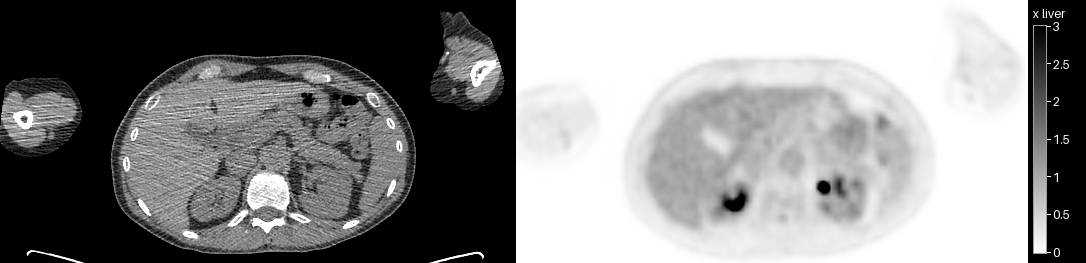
PET/CT with FDG, axial slice; left: CT; right: PET, darker meaning more uptake.
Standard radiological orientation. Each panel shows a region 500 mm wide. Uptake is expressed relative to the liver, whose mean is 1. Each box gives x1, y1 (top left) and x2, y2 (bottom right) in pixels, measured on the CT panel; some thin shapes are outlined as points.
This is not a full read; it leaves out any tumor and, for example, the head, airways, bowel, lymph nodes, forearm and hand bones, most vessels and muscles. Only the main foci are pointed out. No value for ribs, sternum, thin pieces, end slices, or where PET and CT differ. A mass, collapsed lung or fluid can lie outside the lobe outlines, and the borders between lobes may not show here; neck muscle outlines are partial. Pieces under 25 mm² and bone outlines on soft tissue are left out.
The slice passes through the abdomen.
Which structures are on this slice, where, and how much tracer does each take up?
Structures:
- Left adrenal: x1=296 y1=159 x2=303 y2=163
- Gallbladder: x1=187 y1=125 x2=212 y2=144
- Left kidney: x1=298 y1=167 x2=350 y2=218; about 1.2 x liver
- Right kidney: x1=192 y1=178 x2=240 y2=221; about 2.1 x liver
- Liver: x1=132 y1=78 x2=311 y2=229; mean uptake on this slice 1.0 times the whole liver's mean
- Pancreas: outline 278,112 297,116 311,130 316,142 340,150 355,162 357,170 347,172 329,161 304,157 286,127 279,127 258,143 247,143 241,138 245,127 256,119; about 0.8 x liver
- Spleen: x1=359 y1=128 x2=395 y2=212; about 0.7 x liver
- Stomach with its contents: x1=279 y1=89 x2=331 y2=117; about 0.7 x liver
- Aorta: x1=261 y1=145 x2=291 y2=169; about 0.9 x liver
- IVC: x1=226 y1=152 x2=255 y2=175; about 0.9 x liver
- Left paraspinal muscles: x1=271 y1=225 x2=333 y2=245; about 0.2 x liver
- Right paraspinal muscles: x1=209 y1=228 x2=262 y2=245; about 0.2 x liver
- Left humerus: x1=470 y1=59 x2=495 y2=86; about 0.2 x liver
- Right humerus: x1=13 y1=110 x2=32 y2=129; about 0.3 x liver
- Vertebra: x1=248 y1=174 x2=288 y2=210 and x1=251 y1=217 x2=285 y2=232; about 0.6 x liver
- Right ribs: x1=146 y1=97 x2=157 y2=108 and x1=131 y1=129 x2=137 y2=139 and x1=123 y1=157 x2=130 y2=170 and x1=138 y1=200 x2=150 y2=215 and x1=228 y1=210 x2=247 y2=225 and x1=184 y1=231 x2=197 y2=238
- Left ribs: x1=368 y1=94 x2=379 y2=105 and x1=388 y1=119 x2=394 y2=128 and x1=397 y1=142 x2=400 y2=150 and x1=388 y1=180 x2=394 y2=196 and x1=290 y1=213 x2=308 y2=222 and x1=343 y1=220 x2=357 y2=227
Increased uptake in or close to the left kidney lies at x1=301 y1=181 x2=314 y2=194 and x1=319 y1=179 x2=327 y2=193; brightest of these: peak above the display maximum of 3 x liver. Increased uptake in or close to the right kidney lies at x1=206 y1=190 x2=230 y2=211; peak above the display maximum of 3 x liver.